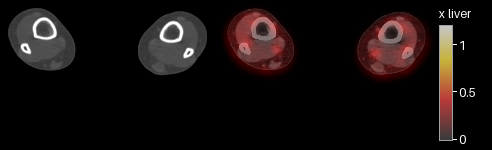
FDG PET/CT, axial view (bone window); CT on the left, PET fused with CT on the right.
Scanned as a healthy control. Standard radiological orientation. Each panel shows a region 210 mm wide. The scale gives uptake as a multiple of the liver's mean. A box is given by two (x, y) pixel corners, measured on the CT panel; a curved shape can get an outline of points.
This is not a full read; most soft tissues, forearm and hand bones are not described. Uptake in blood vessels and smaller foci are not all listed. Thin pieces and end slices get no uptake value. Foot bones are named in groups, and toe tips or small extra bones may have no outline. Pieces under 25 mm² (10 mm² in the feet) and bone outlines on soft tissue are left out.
Lower legs.
The left fibula is at (183, 47)-(193, 58). Right fibula at (20, 42)-(31, 54). The left tibia is at (159, 20)-(183, 43), mean uptake 0.1 times the liver's. The right tibia is at (32, 17)-(56, 40), mean uptake 0.1 times the liver's.